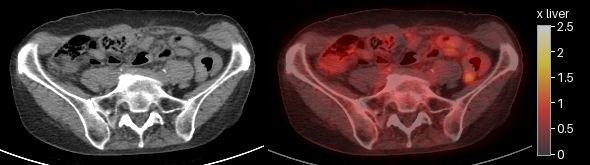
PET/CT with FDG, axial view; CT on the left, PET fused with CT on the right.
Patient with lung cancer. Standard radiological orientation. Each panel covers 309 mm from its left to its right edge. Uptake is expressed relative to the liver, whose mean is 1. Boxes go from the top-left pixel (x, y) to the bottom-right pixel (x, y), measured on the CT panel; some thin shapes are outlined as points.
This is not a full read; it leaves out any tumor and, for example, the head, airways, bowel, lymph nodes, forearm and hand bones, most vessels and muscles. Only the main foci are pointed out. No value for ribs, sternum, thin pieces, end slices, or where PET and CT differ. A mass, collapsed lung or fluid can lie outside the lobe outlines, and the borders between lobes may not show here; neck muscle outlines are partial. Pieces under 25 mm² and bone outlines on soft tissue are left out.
Pelvic level.
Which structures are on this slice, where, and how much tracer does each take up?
Anatomy and uptake:
- Left iliac artery: (163, 66) to (166, 72)
- Right iliac artery: (107, 63) to (116, 77)
- Left iliac vein: (153, 72) to (168, 84)
- Right iliac vein: (109, 72) to (117, 85)
- Left paraspinal muscles: (146, 127) to (175, 146); about 0.4 x liver
- Right paraspinal muscles: (110, 130) to (135, 148); about 0.3 x liver
- Left gluteus medius: outline (238, 73) (242, 75) (232, 93) (206, 122) (198, 124) (197, 115) (205, 100); about 0.3 x liver
- Right gluteus medius: outline (23, 78) (41, 86) (66, 104) (78, 117) (81, 127) (74, 129) (45, 111) (25, 85); about 0.3 x liver
- Left psoas muscle: (167, 61) to (191, 84); about 0.4 x liver
- Left iliacus muscle: (189, 80) to (213, 95)
- Right psoas muscle: (82, 68) to (111, 88); about 0.4 x liver
- Right iliacus muscle: (61, 83) to (85, 95)
- Left iliac bone: outline (238, 44) (249, 56) (247, 68) (230, 76) (201, 101) (194, 116) (193, 132) (185, 140) (176, 131) (177, 116) (190, 99) (207, 89) (224, 73) (232, 59) (233, 48); about 0.4 x liver
- Right iliac bone: outline (29, 43) (36, 46) (39, 67) (52, 82) (71, 94) (90, 100) (95, 112) (108, 128) (109, 136) (102, 148) (96, 147) (88, 139) (80, 116) (70, 103) (18, 70) (18, 54); about 0.4 x liver
- Sacrum: (91, 75) to (186, 126) and outline (152, 112) (157, 113) (156, 115) (159, 115) (162, 122) (154, 122) (147, 126) (141, 133) (141, 141) (140, 135) (132, 127) (119, 124) (121, 118) (127, 115) (137, 128) (141, 128); about 0.6 x liver